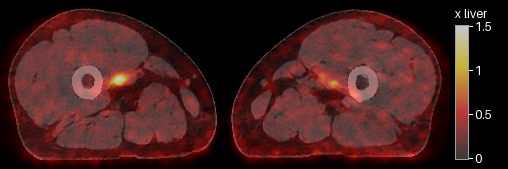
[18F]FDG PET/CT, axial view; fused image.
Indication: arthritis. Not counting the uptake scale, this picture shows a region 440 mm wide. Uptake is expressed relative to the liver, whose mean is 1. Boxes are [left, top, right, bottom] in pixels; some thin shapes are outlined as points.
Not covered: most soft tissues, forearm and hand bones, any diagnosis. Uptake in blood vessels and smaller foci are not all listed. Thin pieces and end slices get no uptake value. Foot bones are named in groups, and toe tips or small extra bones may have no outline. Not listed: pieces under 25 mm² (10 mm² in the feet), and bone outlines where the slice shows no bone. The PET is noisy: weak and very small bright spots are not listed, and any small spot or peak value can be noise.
Thighs.
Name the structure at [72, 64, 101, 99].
Right femur, mean uptake 0.2 times the liver's.
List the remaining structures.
Left femur: [348, 64, 378, 102]; mean uptake 0.2 times the liver's
A focus of increased uptake lies in the right thigh, at [110, 74, 126, 85]; peak above 1.5 times the liver's mean, the top of the scale. A blood vessel, other physiologic uptake, inflammation or a lesion can look like this.